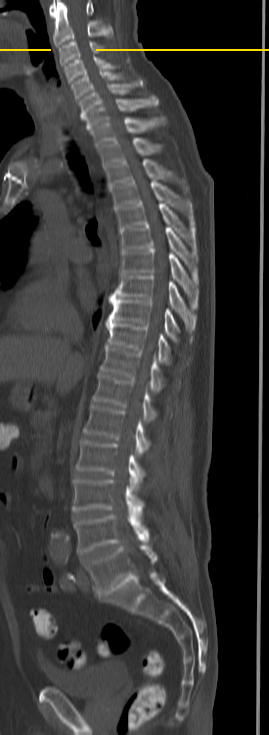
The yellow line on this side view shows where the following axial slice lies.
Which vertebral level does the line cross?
The slice is at C3.
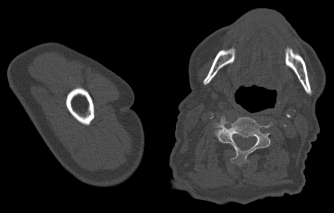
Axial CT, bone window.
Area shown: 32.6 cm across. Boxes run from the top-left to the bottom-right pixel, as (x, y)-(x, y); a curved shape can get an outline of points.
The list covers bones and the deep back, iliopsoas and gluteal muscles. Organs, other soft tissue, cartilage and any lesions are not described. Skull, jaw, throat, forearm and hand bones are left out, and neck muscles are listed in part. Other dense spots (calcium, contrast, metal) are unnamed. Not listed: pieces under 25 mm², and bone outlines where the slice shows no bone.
C3 vertebra: (215, 117)-(269, 165). Right humerus at (66, 86)-(94, 125).